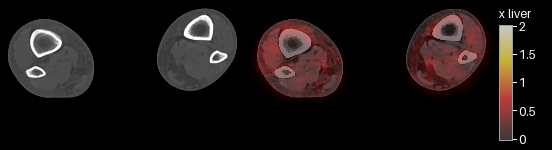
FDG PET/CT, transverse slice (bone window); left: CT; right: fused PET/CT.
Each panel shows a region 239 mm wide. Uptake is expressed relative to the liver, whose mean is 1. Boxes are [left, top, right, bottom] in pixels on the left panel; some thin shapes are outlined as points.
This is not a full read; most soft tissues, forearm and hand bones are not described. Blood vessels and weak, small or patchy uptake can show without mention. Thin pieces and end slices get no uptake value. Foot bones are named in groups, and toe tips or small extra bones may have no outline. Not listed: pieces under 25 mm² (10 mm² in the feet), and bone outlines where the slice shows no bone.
Lower legs.
Structures:
- Left fibula: [210, 50, 227, 62]
- Right fibula: [25, 65, 44, 78]
- Left tibia: [184, 14, 213, 39]; mean uptake 0.1 times the liver's
- Right tibia: [29, 28, 61, 56]; mean uptake 0.1 times the liver's